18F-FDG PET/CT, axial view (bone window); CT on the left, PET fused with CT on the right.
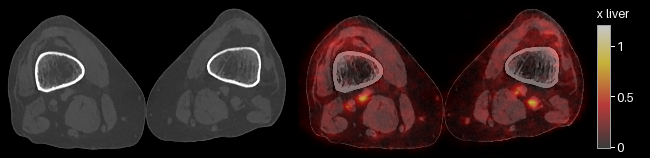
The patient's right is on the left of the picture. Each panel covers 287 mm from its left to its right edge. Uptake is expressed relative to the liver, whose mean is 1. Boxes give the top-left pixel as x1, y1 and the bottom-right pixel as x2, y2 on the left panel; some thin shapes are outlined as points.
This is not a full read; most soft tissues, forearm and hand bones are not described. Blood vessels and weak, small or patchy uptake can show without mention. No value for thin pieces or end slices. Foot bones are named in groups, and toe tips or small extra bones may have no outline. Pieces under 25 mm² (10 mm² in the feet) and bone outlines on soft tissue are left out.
Thighs.
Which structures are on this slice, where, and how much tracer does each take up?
[{"structure": "left femur", "location": "x1=207 y1=46 x2=261 y2=86", "uptake": "mean uptake 0.1 times the liver's"}, {"structure": "right femur", "location": "x1=35 y1=50 x2=84 y2=91", "uptake": "mean uptake 0.1 times the liver's"}]